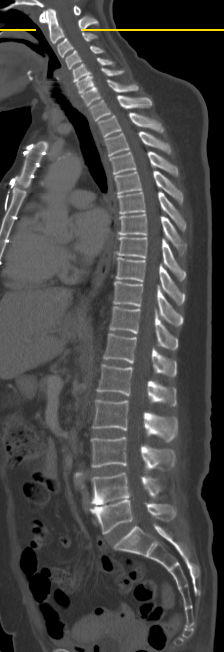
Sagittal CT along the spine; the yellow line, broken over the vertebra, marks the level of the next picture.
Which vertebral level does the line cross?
The slice is at C2.
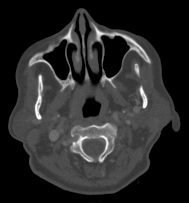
Transverse CT slice, bone window.
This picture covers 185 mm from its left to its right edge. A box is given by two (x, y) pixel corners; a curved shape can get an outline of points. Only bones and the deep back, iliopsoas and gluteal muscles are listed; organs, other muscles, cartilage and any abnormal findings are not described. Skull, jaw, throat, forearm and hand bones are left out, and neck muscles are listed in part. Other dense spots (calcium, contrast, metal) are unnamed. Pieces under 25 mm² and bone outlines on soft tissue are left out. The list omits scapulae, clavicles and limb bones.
Labeled structures:
- C2: (70, 123)-(115, 162)